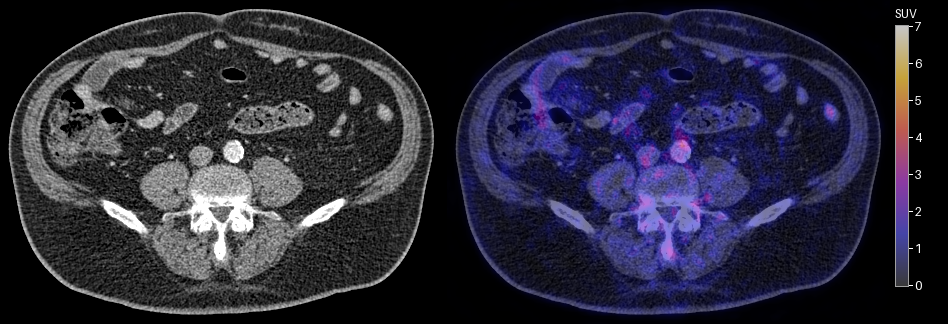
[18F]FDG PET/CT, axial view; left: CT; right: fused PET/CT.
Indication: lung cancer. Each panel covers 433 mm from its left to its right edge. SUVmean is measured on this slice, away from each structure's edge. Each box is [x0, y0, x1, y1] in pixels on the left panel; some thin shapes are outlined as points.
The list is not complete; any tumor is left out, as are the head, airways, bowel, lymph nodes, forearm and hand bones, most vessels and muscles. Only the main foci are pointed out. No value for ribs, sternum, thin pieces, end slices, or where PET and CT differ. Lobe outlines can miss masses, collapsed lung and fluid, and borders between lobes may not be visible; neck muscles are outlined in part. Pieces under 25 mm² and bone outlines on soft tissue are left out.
Level of the iliac crests.
| Structure | Location | Uptake |
|---|---|---|
| aorta | [223, 140, 244, 162] | mean SUV 2.2 |
| IVC | [189, 146, 211, 165] | mean SUV 1.9 |
| left paraspinal muscles | [231, 224, 290, 276] | mean SUV 1.0 |
| right paraspinal muscles | [155, 228, 213, 277] | mean SUV 1.0 |
| left psoas muscle | [252, 158, 298, 205] | mean SUV 1.0 |
| right psoas muscle | [143, 163, 187, 206] | mean SUV 1.0 |
| left iliac bone | outline 338,199 346,199 346,202 328,219 308,227 298,227 305,217 | mean SUV 0.8 |
| right iliac bone | outline 100,199 108,200 128,211 145,226 146,233 127,227 119,219 110,216 101,205 | mean SUV 0.9 |
| vertebrae (parts of two levels) | outline 195,191 201,196 246,196 246,202 253,209 274,212 278,218 255,213 249,230 237,216 229,219 235,208 232,205 209,207 219,223 226,223 223,231 225,253 219,259 215,253 219,232 212,219 204,218 195,230 190,228 189,215 163,219 167,212 191,208 and [232, 219, 245, 230] and [199, 220, 211, 230] | mean SUV 1.3 |